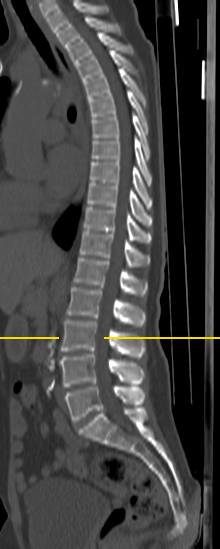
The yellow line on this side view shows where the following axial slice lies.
The line runs through the body of L3.
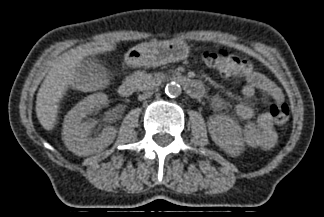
Axial CT, soft-tissue window.
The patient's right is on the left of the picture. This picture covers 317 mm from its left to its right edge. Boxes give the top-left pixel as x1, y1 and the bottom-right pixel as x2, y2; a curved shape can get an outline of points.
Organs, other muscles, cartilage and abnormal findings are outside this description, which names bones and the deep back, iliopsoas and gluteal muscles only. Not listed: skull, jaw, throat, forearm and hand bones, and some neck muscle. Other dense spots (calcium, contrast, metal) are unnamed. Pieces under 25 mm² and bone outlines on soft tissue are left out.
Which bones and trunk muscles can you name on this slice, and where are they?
L3 vertebra at outline 154,102 174,103 182,109 184,125 179,138 188,146 165,154 161,179 159,154 153,148 148,155 144,147 139,150 119,148 145,138 143,120 146,108. Left deep back muscles: x1=166 y1=157 x2=230 y2=193. Right deep back muscles at x1=88 y1=154 x2=156 y2=192. Left psoas at x1=188 y1=111 x2=207 y2=144. Right psoas at x1=119 y1=109 x2=139 y2=141.